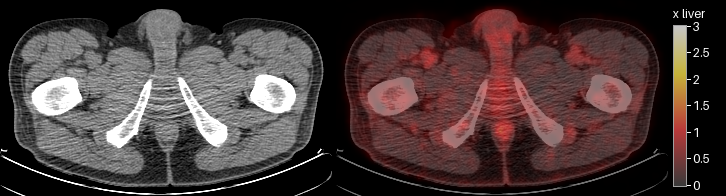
[18F]FDG PET/CT, transverse slice; left: CT; right: fused PET/CT.
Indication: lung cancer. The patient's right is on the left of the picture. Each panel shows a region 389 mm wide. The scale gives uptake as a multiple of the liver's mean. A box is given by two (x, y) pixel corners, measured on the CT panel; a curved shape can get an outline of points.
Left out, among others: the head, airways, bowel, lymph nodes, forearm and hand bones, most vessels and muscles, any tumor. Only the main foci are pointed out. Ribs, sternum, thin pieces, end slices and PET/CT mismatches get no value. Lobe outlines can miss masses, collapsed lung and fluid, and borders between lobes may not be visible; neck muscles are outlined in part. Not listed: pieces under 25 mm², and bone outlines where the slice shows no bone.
The slice passes through the pelvis.
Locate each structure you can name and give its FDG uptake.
The left gluteus maximus is at (196, 120)-(295, 169), mean uptake 0.3 times the liver's. Right gluteus maximus (34, 121)-(141, 172): mean uptake 0.3 times the liver's. The left iliopsoas is at (247, 68)-(261, 79). Right iliopsoas: (71, 68)-(84, 81). Left inferior pubic (ischiopubic) ramus and ischium outline (178, 78) (184, 81) (201, 108) (225, 126) (226, 135) (219, 145) (208, 142) (198, 129) (181, 93): mean uptake 0.4 times the liver's. Right inferior pubic (ischiopubic) ramus and ischium outline (148, 81) (151, 88) (135, 133) (120, 147) (111, 144) (107, 140) (107, 132) (119, 125) (135, 108): mean uptake 0.5 times the liver's. Left femur (250, 74)-(295, 113): mean uptake 0.4 times the liver's. The right femur is at (31, 77)-(81, 115), mean uptake 0.5 times the liver's.